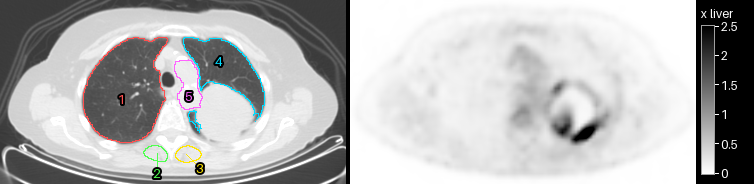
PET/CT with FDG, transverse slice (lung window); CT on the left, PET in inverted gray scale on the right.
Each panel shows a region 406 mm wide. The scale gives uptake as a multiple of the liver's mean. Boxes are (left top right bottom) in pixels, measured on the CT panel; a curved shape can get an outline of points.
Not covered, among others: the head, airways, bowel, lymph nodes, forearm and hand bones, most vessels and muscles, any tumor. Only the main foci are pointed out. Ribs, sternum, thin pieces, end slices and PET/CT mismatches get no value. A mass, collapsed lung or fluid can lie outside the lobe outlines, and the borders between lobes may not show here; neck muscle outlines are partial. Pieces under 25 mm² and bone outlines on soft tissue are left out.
Chest.
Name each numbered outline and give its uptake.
1: right upper lobe, mean uptake 0.2 times the liver's
2: right deep back muscles, mean uptake 0.3 times the liver's
3: left deep back muscles, mean uptake 0.4 times the liver's
4: left upper lobe, mean uptake 0.2 times the liver's
5: aorta, mean uptake 0.7 times the liver's
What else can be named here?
Left lower lobe: (190 122 199 133)
Left scapula: outline 284,118 290,118 292,120 292,123 282,128 277,138 273,142 249,155 245,159 242,158 244,155 256,151 265,144 274,140 277,136 280,123
Right scapula: outline 57,116 64,119 66,130 71,137 85,146 90,146 101,153 109,155 101,158 93,148 80,145 68,137 61,125 52,123 51,119
Sternum: (157 25 194 35)
Vertebrae (parts of two levels): (157 104 184 130) and outline 159,136 169,143 174,143 185,137 186,141 180,144 170,157 168,150 156,140 and (176 136 184 140); mean uptake 0.9 times the liver's
Right ribs: (104 35 126 53) and (78 79 84 96) and (80 116 89 131) and (101 141 116 149)
Left ribs: (227 37 241 48) and (260 74 269 91) and (256 115 267 132) and (233 139 251 149)
A focus of increased uptake lies in the chest, left of the midline, at (220 121 249 143); peak over 2.5 x liver, where the scale ends. A focus of increased uptake lies in the chest, left of the midline, at (204 117 220 136); peak uptake 2.4 times the liver's mean.